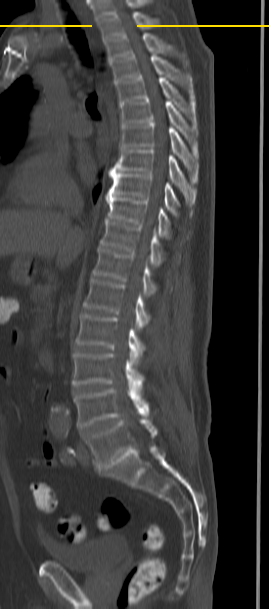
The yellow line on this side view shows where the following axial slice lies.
The slice is at T2.
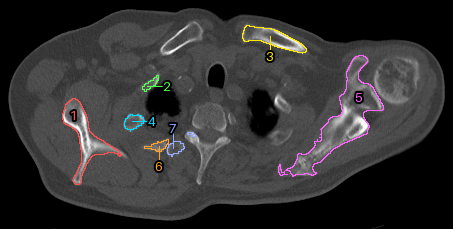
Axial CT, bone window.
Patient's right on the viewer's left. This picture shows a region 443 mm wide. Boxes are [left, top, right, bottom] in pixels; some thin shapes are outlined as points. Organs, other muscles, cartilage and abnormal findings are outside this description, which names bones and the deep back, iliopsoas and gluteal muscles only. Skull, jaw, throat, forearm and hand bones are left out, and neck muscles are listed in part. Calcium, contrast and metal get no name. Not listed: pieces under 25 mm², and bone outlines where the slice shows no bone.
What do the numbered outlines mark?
1: right scapula
2: right 1st rib
3: left clavicle
4: right 2nd rib
5: left scapula
6: right 3rd rib
7: T3 vertebra
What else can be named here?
T2 vertebra: [193, 103, 226, 131] and outline 185,134 198,137 202,143 208,144 221,137 230,140 213,152 200,183 196,182 196,178 201,166 201,154
Left 1st rib: [274, 94, 290, 113]
Left 2nd rib: [270, 130, 290, 143] and [229, 115, 234, 123]
Right clavicle: [159, 22, 202, 55]
Left humerus: [372, 56, 421, 105]
Left deep back muscles: [210, 149, 244, 180]
Right deep back muscles: [168, 147, 198, 180]